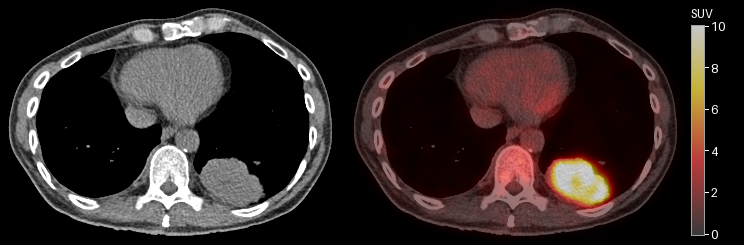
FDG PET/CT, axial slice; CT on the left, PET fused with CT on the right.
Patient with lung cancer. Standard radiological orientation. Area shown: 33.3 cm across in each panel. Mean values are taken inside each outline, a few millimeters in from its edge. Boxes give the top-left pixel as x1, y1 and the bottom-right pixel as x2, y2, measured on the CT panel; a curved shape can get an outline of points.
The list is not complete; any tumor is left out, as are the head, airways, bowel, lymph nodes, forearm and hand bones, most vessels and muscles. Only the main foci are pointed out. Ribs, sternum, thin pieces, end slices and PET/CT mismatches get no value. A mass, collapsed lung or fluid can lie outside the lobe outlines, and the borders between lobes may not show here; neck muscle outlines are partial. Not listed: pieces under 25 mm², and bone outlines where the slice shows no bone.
Chest.
[{"structure": "left lower lobe", "location": "x1=195 y1=79 x2=308 y2=195", "uptake": "SUVmean 0.5"}, {"structure": "right lower lobe", "location": "x1=36 y1=74 x2=160 y2=196", "uptake": "SUVmean 0.4"}, {"structure": "right middle lobe", "location": "x1=58 y1=51 x2=114 y2=78", "uptake": "SUVmean 0.3"}, {"structure": "left upper lobe", "location": "x1=202 y1=32 x2=300 y2=91", "uptake": "SUVmean 0.4"}, {"structure": "myocardium", "location": "outline 196,45 206,46 217,54 225,74 225,87 211,108 197,118 182,121 167,113 162,105 162,95 178,60 190,46", "uptake": "SUVmean 1.4"}, {"structure": "left ventricle", "location": "x1=178 y1=51 x2=217 y2=107", "uptake": "SUVmean 1.6"}, {"structure": "right ventricle", "location": "x1=124 y1=46 x2=189 y2=99", "uptake": "SUVmean 1.6"}, {"structure": "aorta", "location": "x1=175 y1=129 x2=198 y2=150", "uptake": "SUVmean 1.8"}, {"structure": "inferior vena cava", "location": "x1=126 y1=106 x2=155 y2=128", "uptake": "SUVmean 1.5"}, {"structure": "left deep back muscles", "location": "x1=172 y1=205 x2=225 y2=225", "uptake": "SUVmean 0.8"}, {"structure": "right deep back muscles", "location": "x1=110 y1=200 x2=161 y2=222", "uptake": "SUVmean 0.8"}, {"structure": "sternum", "location": "x1=165 y1=22 x2=190 y2=39"}, {"structure": "vertebrae (parts of two levels)", "location": "x1=138 y1=146 x2=201 y2=208 and x1=162 y1=216 x2=168 y2=225", "uptake": "SUVmean 3.1"}, {"structure": "right ribs", "location": "x1=62 y1=52 x2=80 y2=67 and x1=35 y1=71 x2=48 y2=87 and x1=27 y1=97 x2=37 y2=116 and x1=29 y1=129 x2=35 y2=153 and x1=38 y1=162 x2=54 y2=188 and x1=69 y1=194 x2=97 y2=208"}, {"structure": "left ribs", "location": "x1=263 y1=39 x2=286 y2=58 and x1=298 y1=65 x2=309 y2=79 and x1=304 y1=94 x2=314 y2=111 and x1=310 y1=126 x2=315 y2=147 and x1=289 y1=160 x2=305 y2=188 and x1=233 y1=202 x2=268 y2=216"}]
Increased uptake in the chest, left of the midline, next to the left lower lobe and a left rib covers x1=204 y1=156 x2=267 y2=207 (peak above SUV 10, the top of the scale).